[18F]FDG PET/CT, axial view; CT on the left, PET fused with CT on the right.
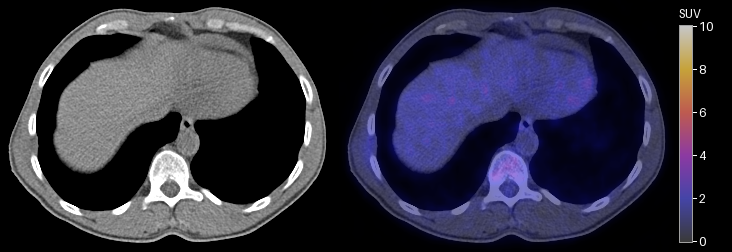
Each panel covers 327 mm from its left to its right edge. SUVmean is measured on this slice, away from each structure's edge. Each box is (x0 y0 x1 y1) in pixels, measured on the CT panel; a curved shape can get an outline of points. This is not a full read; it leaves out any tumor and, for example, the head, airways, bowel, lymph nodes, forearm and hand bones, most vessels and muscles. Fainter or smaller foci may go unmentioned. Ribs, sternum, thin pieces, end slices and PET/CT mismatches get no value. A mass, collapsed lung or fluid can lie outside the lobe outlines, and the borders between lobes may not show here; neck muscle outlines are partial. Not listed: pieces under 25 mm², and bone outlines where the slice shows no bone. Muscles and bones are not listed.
Level of the lung bases and upper abdomen.
[{"structure": "liver", "location": "(53 41 182 170)", "uptake": "mean SUV 1.8"}, {"structure": "lower lobe of the left lung", "location": "(190 93 305 203)", "uptake": "mean SUV 0.6, well below the liver"}, {"structure": "lower lobe of the right lung", "location": "outline 64,61 86,61 85,66 58,91 49,133 49,144 55,158 72,173 81,176 100,173 115,160 132,134 140,128 162,121 170,113 180,116 174,138 156,147 152,153 142,183 128,200 111,209 86,209 64,200 53,189 39,164 36,114 47,79 56,65", "uptake": "mean SUV 0.5, well below the liver"}, {"structure": "middle lobe of the right lung", "location": "(61 34 134 61)", "uptake": "mean SUV 0.3, well below the liver"}, {"structure": "upper lobe of the left lung", "location": "(252 39 303 97)", "uptake": "mean SUV 0.4, well below the liver"}, {"structure": "heart muscle", "location": "(210 61 256 113)", "uptake": "mean SUV 2.0, similar to the liver"}, {"structure": "right ventricle", "location": "(193 53 234 86)", "uptake": "mean SUV 1.6, similar to the liver"}, {"structure": "aorta", "location": "(175 130 199 155)", "uptake": "mean SUV 1.4, below the liver"}, {"structure": "IVC", "location": "(138 101 169 121)", "uptake": "mean SUV 1.2, below the liver"}]